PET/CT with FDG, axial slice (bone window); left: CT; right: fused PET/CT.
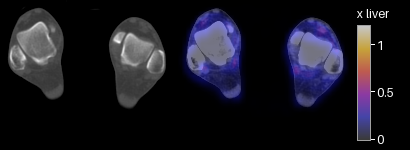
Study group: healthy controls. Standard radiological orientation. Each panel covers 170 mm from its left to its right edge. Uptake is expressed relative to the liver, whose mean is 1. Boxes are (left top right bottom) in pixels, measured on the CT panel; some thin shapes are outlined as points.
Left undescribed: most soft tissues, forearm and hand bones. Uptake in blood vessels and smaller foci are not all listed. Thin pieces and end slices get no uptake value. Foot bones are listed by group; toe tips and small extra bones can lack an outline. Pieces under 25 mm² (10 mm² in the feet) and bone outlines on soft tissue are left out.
Ankle or foot level.
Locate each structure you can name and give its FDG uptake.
[{"structure": "left fibula", "location": "(146 49 164 73)", "uptake": "mean uptake 0.1 times the liver's"}, {"structure": "right fibula", "location": "(9 44 28 69)", "uptake": "mean uptake 0.1 times the liver's"}, {"structure": "left tibia", "location": "(112 31 125 49)"}, {"structure": "right tibia", "location": "(49 25 54 32)"}, {"structure": "left tarsal bones", "location": "(119 32 154 68)", "uptake": "mean uptake 0.1 times the liver's"}, {"structure": "right tarsal bones", "location": "(17 21 55 64)", "uptake": "mean uptake 0.1 times the liver's"}]